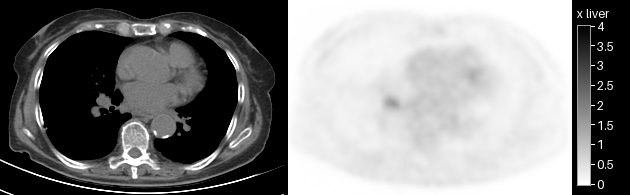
FDG PET/CT, transverse slice; CT on the left, PET in inverted gray scale on the right.
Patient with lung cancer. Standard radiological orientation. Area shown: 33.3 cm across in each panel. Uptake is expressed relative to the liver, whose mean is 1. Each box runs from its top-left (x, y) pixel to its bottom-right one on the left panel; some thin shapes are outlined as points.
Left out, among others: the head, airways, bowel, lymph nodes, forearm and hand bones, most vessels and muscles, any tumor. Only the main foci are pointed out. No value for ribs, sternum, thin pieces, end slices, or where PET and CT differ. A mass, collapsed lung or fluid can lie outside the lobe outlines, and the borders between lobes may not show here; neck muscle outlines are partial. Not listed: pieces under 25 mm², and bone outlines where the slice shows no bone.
The slice passes through the chest.
The left lower lobe is at (155, 107) to (229, 163), mean uptake 0.3 times the liver's. The right lower lobe is at (42, 92) to (131, 160), mean uptake 0.3 times the liver's. The right middle lobe is at (39, 41) to (124, 109), mean uptake 0.3 times the liver's. Left upper lobe (172, 32) to (237, 120): mean uptake 0.2 times the liver's. The right upper lobe is at (67, 32) to (129, 45). The myocardium is at (176, 67) to (201, 94). The left atrium is at (126, 81) to (178, 111), mean uptake 0.8 times the liver's. Right atrium: (117, 50) to (131, 77). Right ventricle (165, 43) to (193, 67): mean uptake 0.7 times the liver's. Aorta, (133, 47) to (165, 81) and (151, 115) to (175, 137), mean uptake 0.8 times the liver's. Left deep back muscles: (138, 166) to (171, 177). The right deep back muscles are at (100, 165) to (130, 176). Left scapula at (230, 128) to (251, 147). The sternum is at (130, 24) to (156, 34). Vertebrae (parts of two levels) (109, 122) to (158, 169) and (132, 165) to (136, 177): mean uptake 0.7 times the liver's. Right ribs: (44, 44) to (56, 57) and (34, 71) to (42, 88) and (36, 107) to (43, 129) and (57, 154) to (89, 168). Left ribs at (228, 53) to (238, 70) and (238, 85) to (243, 103) and (226, 118) to (235, 138) and (184, 152) to (216, 169).
There is a focus of increased uptake in the chest, right of the midline, next to the right lower lobe and the right middle lobe (peak uptake 1.6 times the liver's mean), at (100, 100) to (109, 105).